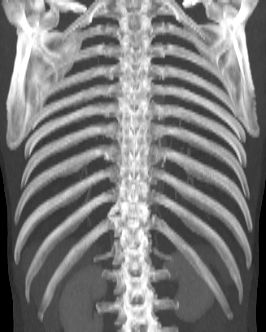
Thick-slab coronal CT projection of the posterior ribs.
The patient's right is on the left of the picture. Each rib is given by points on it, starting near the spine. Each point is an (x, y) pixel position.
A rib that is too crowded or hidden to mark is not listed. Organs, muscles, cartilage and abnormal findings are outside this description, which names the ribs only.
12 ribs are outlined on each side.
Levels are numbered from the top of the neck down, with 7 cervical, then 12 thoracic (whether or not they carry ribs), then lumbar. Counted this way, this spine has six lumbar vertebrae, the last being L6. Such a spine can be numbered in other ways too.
Right 1st rib: (104, 2) (84, 24)
Right 2nd rib: (104, 11)
Right 3rd rib: (105, 29) (85, 34)
Right 4th rib: (106, 50) (85, 54)
Right 5th rib: (106, 71) (85, 76) (64, 83)
Right 6th rib: (106, 90) (84, 96) (63, 103)
Right 7th rib: (105, 109) (84, 113) (63, 121)
Right 8th rib: (104, 129) (83, 135) (62, 144)
Right 9th rib: (104, 151) (83, 159) (62, 169)
Right 10th rib: (104, 174) (82, 186) (61, 198)
Right 11th rib: (103, 197) (82, 214) (61, 230)
Right 12th rib: (102, 227) (82, 246) (62, 268)
Left 1st rib: (182, 22)
Left 3rd rib: (164, 29) (184, 36)
Left 4th rib: (164, 50) (185, 54) (206, 65)
Left 5th rib: (164, 72) (185, 75) (206, 85)
Left 6th rib: (164, 90) (184, 95) (205, 103)
Left 7th rib: (163, 113) (184, 114) (204, 122)
Left 8th rib: (162, 130) (183, 135) (204, 144)
Left 9th rib: (162, 153) (183, 161) (204, 172)
Left 10th rib: (162, 175) (183, 187) (203, 201)
Left 11th rib: (161, 198) (182, 212) (202, 228)
Left 12th rib: (161, 226) (182, 246) (204, 272)